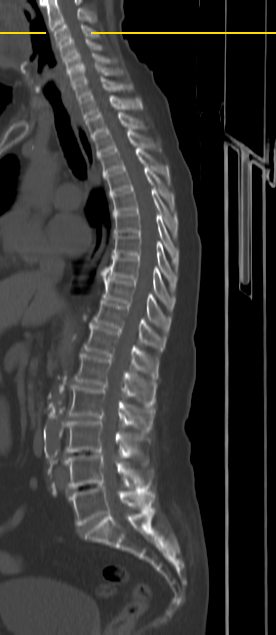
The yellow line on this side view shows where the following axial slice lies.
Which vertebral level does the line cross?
Level: C3.
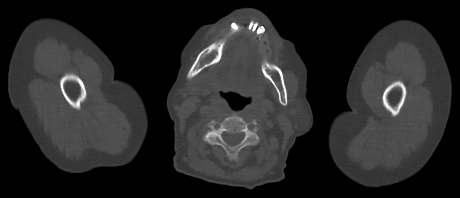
Axial CT, bone window.
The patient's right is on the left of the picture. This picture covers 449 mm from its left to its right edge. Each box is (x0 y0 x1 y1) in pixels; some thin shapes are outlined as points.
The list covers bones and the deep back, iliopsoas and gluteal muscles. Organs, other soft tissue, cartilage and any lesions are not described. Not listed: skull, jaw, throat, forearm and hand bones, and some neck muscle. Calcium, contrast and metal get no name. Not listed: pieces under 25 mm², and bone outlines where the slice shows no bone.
Anatomy:
C3: (204 117 258 159)
Left humerus: (382 79 406 116)
Right humerus: (60 71 86 109)